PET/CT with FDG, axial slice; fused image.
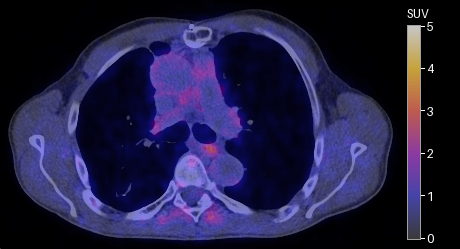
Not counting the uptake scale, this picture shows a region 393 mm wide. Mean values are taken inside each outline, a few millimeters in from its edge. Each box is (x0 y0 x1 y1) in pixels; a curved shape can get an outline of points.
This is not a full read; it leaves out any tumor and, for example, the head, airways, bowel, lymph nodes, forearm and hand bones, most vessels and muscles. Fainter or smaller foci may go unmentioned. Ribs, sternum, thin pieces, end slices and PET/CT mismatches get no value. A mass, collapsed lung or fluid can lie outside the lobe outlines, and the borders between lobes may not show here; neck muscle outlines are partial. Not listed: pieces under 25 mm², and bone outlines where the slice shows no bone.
Chest.
Structures:
Left lower lobe: (226 141 309 208); SUVmean 0.4
Right lower lobe: outline 175,144 183,144 186,151 178,156 168,185 157,199 129,211 112,206 121,196 138,189 159,156; SUVmean 0.5
Left upper lobe: (215 33 314 166); SUVmean 0.3
Right upper lobe: (76 43 174 205); SUVmean 0.3
Aorta: (153 56 189 92) and (210 153 243 186); SUVmean 1.0
Pulmonary artery: (192 58 237 135); SUVmean 1.1
Left deep back muscles: (201 209 240 229); SUVmean 1.4
Right deep back muscles: (156 210 191 231); SUVmean 1.1
Left scapula: outline 354,143 363,144 365,149 356,156 350,173 342,185 307,217 308,210 333,191 349,171 352,163 350,149
Right scapula: outline 34,135 43,137 42,166 59,191 72,202 75,216 71,214 69,203 56,191 43,173 40,167 40,152 29,140
Sternum: (183 25 211 48)
Vertebrae (parts of two levels): (175 156 209 189) and (173 193 185 205) and (198 195 209 203) and (179 201 212 220); SUVmean 1.0
Right ribs: (96 49 128 77) and (69 104 78 132) and (76 156 88 183) and outline 172,181 175,188 173,197 164,202 151,216 145,218 127,216 160,198 and (84 190 103 214)
Left ribs: outline 270,35 286,43 305,70 315,93 317,122 301,72 290,53 and (315 139 322 165) and (303 176 315 196) and (211 186 249 212) and (275 206 297 222)
There is a focus of increased uptake in the chest, left of the midline, next to the aorta (peak SUV 2.8 in this picture), at (206 146 214 151).